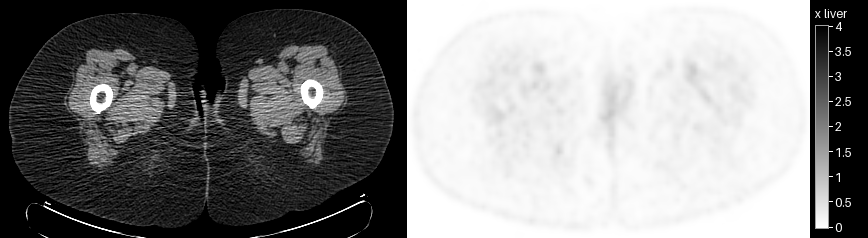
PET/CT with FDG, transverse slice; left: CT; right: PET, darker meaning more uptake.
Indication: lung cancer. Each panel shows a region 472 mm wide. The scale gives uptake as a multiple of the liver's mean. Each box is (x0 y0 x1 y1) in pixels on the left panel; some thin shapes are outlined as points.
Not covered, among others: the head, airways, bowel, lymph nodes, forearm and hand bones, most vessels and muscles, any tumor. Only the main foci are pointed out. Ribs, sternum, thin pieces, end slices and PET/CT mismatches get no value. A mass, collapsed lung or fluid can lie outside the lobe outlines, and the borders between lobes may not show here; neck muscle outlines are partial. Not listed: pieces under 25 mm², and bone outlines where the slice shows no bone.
Upper thighs.
| Structure | Location | Uptake |
|---|---|---|
| right gluteus maximus | (87 131 109 163) | mean uptake 0.3 times the liver's |
| left femur | (300 80 322 108) | mean uptake 0.2 times the liver's |
| right femur | (90 84 112 113) | mean uptake 0.3 times the liver's |